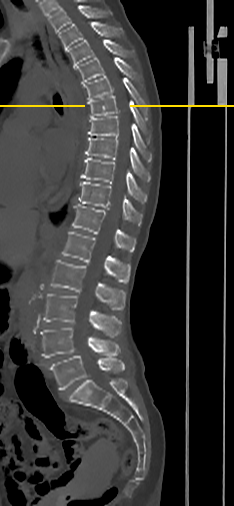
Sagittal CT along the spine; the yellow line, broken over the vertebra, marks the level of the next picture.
The slice is at T7.
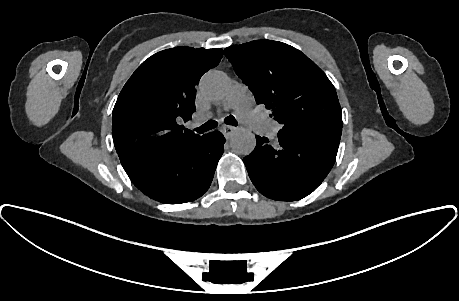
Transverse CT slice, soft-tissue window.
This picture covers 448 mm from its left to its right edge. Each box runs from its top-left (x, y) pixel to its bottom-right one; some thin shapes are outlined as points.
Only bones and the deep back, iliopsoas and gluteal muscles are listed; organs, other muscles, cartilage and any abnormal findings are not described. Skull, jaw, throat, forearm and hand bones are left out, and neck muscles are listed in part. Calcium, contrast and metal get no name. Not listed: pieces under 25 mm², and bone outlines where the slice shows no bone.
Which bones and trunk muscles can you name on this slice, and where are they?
[{"structure": "part of T6", "location": "(231, 202) to (236, 212)"}, {"structure": "T7 vertebra", "location": "(216, 154) to (246, 186) and (202, 191) to (250, 206)"}, {"structure": "left 3rd rib", "location": "(266, 36) to (300, 50)"}, {"structure": "left 4th rib", "location": "(326, 72) to (339, 88)"}, {"structure": "left 5th rib", "location": "(341, 109) to (346, 124)"}, {"structure": "left 6th rib", "location": "(335, 143) to (343, 167)"}, {"structure": "left 7th rib", "location": "(289, 183) to (325, 207)"}, {"structure": "right 3rd rib", "location": "(139, 42) to (172, 64)"}, {"structure": "right 4th rib", "location": "(107, 96) to (115, 115)"}, {"structure": "right 5th rib", "location": "(106, 136) to (112, 151)"}, {"structure": "right 6th rib", "location": "(118, 166) to (132, 190)"}, {"structure": "right 7th rib", "location": "(160, 202) to (199, 210)"}, {"structure": "sternum", "location": "(206, 36) to (231, 47)"}, {"structure": "left humerus", "location": "(388, 55) to (408, 74)"}, {"structure": "right humerus", "location": "(45, 58) to (67, 78)"}, {"structure": "left scapula", "location": "(336, 159) to (358, 189)"}, {"structure": "right scapula", "location": "(99, 165) to (123, 192)"}, {"structure": "left deep back muscles", "location": "(238, 200) to (269, 215)"}, {"structure": "right deep back muscles", "location": "(200, 200) to (229, 213)"}]